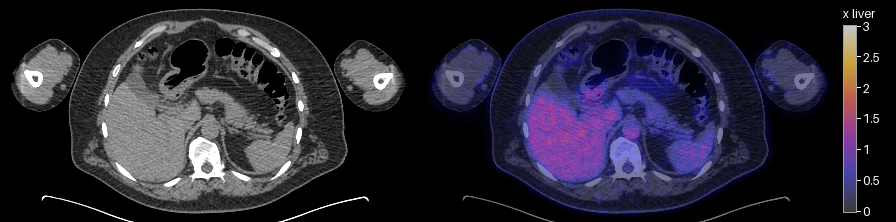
18F-FDG PET/CT, axial slice; left: CT; right: fused PET/CT.
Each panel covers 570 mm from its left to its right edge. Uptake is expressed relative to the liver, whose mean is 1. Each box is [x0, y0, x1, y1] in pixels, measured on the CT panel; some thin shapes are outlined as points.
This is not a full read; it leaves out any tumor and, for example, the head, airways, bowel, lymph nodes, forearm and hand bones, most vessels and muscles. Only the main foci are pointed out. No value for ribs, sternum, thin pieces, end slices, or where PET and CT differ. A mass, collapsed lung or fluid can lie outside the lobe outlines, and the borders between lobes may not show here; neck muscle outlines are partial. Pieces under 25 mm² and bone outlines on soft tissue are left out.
Abdomen.
Structures:
- Gallbladder: [127, 75, 156, 105]; about 0.3 x liver
- Liver: [107, 81, 201, 180] and [131, 63, 146, 79] and [160, 83, 165, 90]; mean uptake on this slice 1.0 times the whole liver's mean
- Pancreas: [198, 89, 242, 126]; about 0.6 x liver
- Spleen: [243, 121, 293, 173]; about 0.7 x liver
- Stomach with its contents: [162, 38, 222, 91]; about 0.2 x liver
- Aorta: [201, 120, 218, 138]; about 0.9 x liver
- IVC: [183, 119, 194, 129]
- Portal or splenic vein: [160, 104, 180, 116]
- Left paraspinal muscles: [211, 175, 252, 194]; about 0.2 x liver
- Right paraspinal muscles: [164, 180, 204, 197]; about 0.2 x liver
- Left humerus: [373, 73, 392, 89]; about 0.2 x liver
- Right humerus: [24, 70, 42, 86]; about 0.2 x liver
- Vertebra: [190, 138, 223, 180]; about 0.6 x liver
- Right ribs: [113, 65, 119, 76] and [105, 94, 108, 105] and [102, 123, 106, 136] and [116, 163, 134, 180] and [165, 178, 179, 186]
- Left ribs: [273, 51, 278, 56] and [292, 72, 298, 82] and [299, 101, 302, 110] and [296, 128, 301, 142] and [271, 161, 290, 179] and [233, 172, 249, 180]